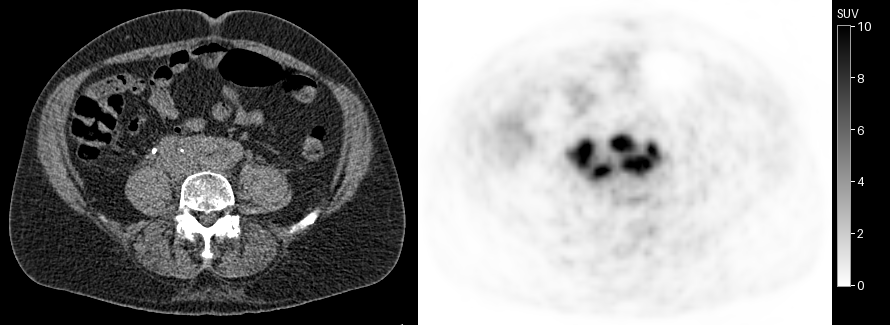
PET/CT with FDG, axial view; left: CT; right: PET, darker meaning more uptake.
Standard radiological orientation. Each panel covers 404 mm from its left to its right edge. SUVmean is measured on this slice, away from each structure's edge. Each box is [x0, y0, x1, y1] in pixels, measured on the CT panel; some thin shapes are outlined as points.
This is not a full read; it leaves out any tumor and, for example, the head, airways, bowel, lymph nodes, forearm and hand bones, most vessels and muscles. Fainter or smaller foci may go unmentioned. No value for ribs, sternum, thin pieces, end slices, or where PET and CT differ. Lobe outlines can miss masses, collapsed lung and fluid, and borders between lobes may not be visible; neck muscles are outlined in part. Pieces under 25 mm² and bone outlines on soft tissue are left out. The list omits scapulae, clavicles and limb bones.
Lower abdomen, at the iliac crests.
The left iliac artery is at [188, 137, 239, 156]. The right iliac artery is at [159, 137, 186, 166]. The left iliac vein is at [190, 151, 232, 173]. Right iliac vein: [167, 157, 187, 178]. The left deep back muscles are at [214, 230, 276, 276], SUVmean 1.0. Right deep back muscles [136, 228, 199, 276]: SUVmean 0.8. The left psoas is at [240, 165, 287, 209], SUVmean 1.1. Right psoas, [128, 167, 172, 213], SUVmean 1.1. The left hip bone is at [288, 207, 322, 232]. Vertebrae (parts of two levels) [180, 172, 233, 212] and outline 185,215 191,216 205,228 213,227 228,216 236,235 228,237 227,232 215,232 208,238 205,255 203,236 196,231 192,231 190,237 185,234 182,218 and [234, 219, 239, 234]: SUVmean 2.3.
There is also increased uptake at [148, 133, 244, 182] (peak above SUV 10, the top of the scale).